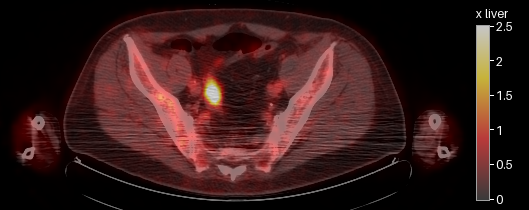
18F-FDG PET/CT, transverse slice; fused image.
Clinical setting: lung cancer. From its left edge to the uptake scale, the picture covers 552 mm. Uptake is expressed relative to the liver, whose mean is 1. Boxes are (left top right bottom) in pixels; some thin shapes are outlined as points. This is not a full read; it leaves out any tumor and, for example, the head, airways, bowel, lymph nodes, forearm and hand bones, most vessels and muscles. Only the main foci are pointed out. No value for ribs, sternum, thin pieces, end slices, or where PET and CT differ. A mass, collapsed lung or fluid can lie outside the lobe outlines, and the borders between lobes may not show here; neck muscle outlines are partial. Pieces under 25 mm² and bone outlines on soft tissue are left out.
Pelvic level.
Anatomy and uptake:
Left external iliac artery: (275 82 280 90)
Right external iliac artery: (189 79 199 86)
Left external iliac vein: (268 86 278 96)
Right iliac vein: (190 85 200 95)
Left gluteus maximus: outline 355,118 363,118 366,122 363,131 355,138 317,154 289,170 276,171 278,165 313,134; mean uptake 0.3 times the liver's
Right gluteus maximus: outline 103,112 126,119 155,136 184,157 194,173 184,174 110,134 99,120; mean uptake 0.4 times the liver's
Left gluteus medius: (313 53 370 126); mean uptake 0.3 times the liver's
Right gluteus medius: outline 105,57 111,59 114,77 123,93 158,122 162,131 151,129 128,114 108,110 99,104 95,90 96,70; mean uptake 0.4 times the liver's
Left gluteus minimus: outline 342,48 351,53 345,83 331,101 317,108 316,102 335,75 336,53; mean uptake 0.3 times the liver's
Right gluteus minimus: outline 120,46 124,52 126,71 152,105 153,113 134,100 117,77 116,49; mean uptake 0.5 times the liver's
Left iliopsoas: (278 39 328 92); mean uptake 0.3 times the liver's
Right iliopsoas: (140 47 190 93); mean uptake 0.5 times the liver's
Left ilium: outline 333,43 329,85 312,105 289,146 277,157 274,136 280,116; mean uptake 0.6 times the liver's
Right ilium: outline 126,35 132,40 153,79 177,100 185,113 191,137 189,154 185,155 180,151 153,103 134,83 124,40; mean uptake 0.8 times the liver's
Sacrum: outline 188,116 192,119 201,145 208,151 217,152 230,148 246,153 258,151 265,145 275,117 279,116 273,136 275,157 269,164 269,170 256,169 252,161 244,159 245,169 231,179 229,173 223,173 218,167 223,160 214,159 206,169 197,171 192,158 192,134; mean uptake 0.6 times the liver's
There is also increased uptake at (206 84 218 103) (peak above 2.5 times the liver's mean, the top of the scale), outside the named organs.